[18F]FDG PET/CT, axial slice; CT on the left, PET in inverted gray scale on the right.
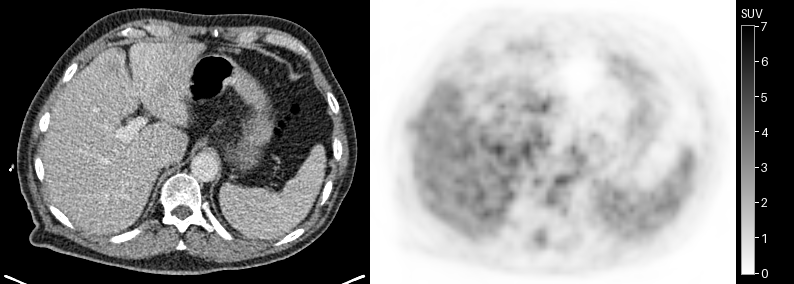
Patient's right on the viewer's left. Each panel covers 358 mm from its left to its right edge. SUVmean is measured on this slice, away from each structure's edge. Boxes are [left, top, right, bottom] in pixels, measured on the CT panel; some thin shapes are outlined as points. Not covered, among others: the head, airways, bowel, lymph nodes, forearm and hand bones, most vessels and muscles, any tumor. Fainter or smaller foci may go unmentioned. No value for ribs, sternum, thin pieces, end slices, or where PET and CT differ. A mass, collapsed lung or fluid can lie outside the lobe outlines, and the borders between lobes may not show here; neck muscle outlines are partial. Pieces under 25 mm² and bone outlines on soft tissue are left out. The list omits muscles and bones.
The slice passes through the abdomen.
Liver, [43, 43, 204, 233], mean SUV 2.4. Spleen, [219, 144, 325, 239], mean SUV 2.4. Stomach with its contents [186, 54, 271, 167]: mean SUV 0.6. Aorta [191, 152, 218, 180]: mean SUV 2.4. IVC at [157, 152, 171, 165]. Portal or splenic vein [115, 117, 147, 140]: mean SUV 2.0.